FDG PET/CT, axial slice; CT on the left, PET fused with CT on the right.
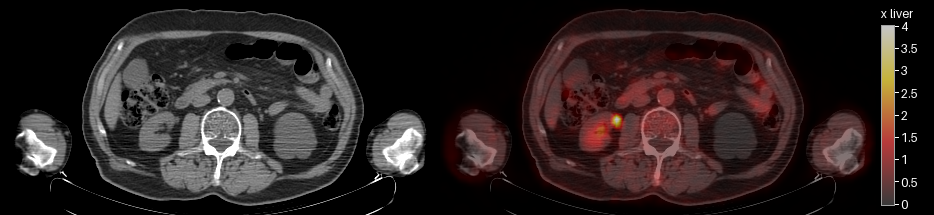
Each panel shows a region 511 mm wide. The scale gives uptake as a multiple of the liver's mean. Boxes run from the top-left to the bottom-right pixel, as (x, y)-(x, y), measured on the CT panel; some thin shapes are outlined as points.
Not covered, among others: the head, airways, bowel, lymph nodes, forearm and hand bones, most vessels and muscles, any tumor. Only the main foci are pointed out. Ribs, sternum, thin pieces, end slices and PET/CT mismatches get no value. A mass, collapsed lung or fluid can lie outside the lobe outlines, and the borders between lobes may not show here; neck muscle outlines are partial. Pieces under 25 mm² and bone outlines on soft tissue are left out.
Abdomen.
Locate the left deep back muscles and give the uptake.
At (223, 158)-(271, 193); mean uptake 0.3 times the liver's.
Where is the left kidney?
At (276, 127)-(313, 157).
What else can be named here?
Right psoas: (180, 115)-(197, 145); mean uptake 0.4 times the liver's
Left psoas: (243, 115)-(257, 147); mean uptake 0.4 times the liver's
Aorta: (217, 89)-(234, 106); mean uptake 0.9 times the liver's
Inferior vena cava: (193, 94)-(210, 106)
Right kidney: (139, 112)-(174, 150); mean uptake 1.1 times the liver's
Right deep back muscles: (164, 158)-(213, 189); mean uptake 0.4 times the liver's
Left humerus: (383, 128)-(421, 166); mean uptake 0.2 times the liver's
Vertebra: outline (217, 108) (230, 111) (238, 119) (238, 144) (247, 153) (236, 151) (225, 156) (220, 163) (216, 184) (215, 155) (206, 154) (203, 150) (179, 154) (200, 145) (203, 139) (202, 120) (208, 112) and (250, 154)-(259, 158); mean uptake 0.7 times the liver's
Right humerus: (21, 130)-(55, 167); mean uptake 0.3 times the liver's
Right rib: (127, 160)-(133, 164)
Liver: (104, 75)-(121, 129)
Gallbladder: (122, 59)-(147, 86); mean uptake 0.3 times the liver's
Pancreas: (186, 80)-(215, 93)
Increased uptake in or close to the right kidney lies at (172, 115)-(181, 126); peak over 4 x liver, where the scale ends.